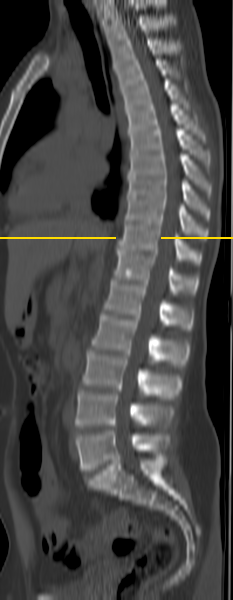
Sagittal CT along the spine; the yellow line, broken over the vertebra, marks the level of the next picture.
The slice is at T11.
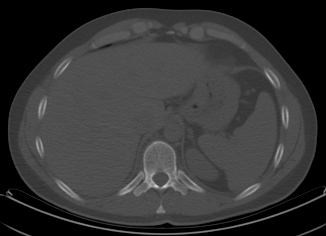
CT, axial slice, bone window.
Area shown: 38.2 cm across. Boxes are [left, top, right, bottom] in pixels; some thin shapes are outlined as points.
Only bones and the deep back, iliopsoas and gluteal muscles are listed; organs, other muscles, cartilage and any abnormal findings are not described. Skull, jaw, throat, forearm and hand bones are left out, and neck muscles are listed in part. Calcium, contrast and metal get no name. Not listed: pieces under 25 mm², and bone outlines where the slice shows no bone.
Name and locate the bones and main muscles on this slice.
Part of T10 at [157, 206, 164, 212]. The T11 vertebra is at [133, 141, 186, 195]. The left 7th rib is at [265, 69, 279, 87]. Left 8th rib at [282, 106, 288, 127]. Left 9th rib: [274, 144, 283, 166]. The left 10th rib is at [236, 183, 260, 199]. The left 11th rib is at outline 179,170 204,191 196,191 185,185 178,177. The right 7th rib is at [54, 58, 70, 76]. The right 8th rib is at [39, 96, 46, 117]. Right 9th rib: [36, 138, 42, 155]. Right 10th rib: [56, 180, 80, 200]. The right 11th rib is at [117, 171, 143, 195]. Left deep back muscles: [165, 192, 216, 214]. Right deep back muscles at [107, 192, 156, 214].